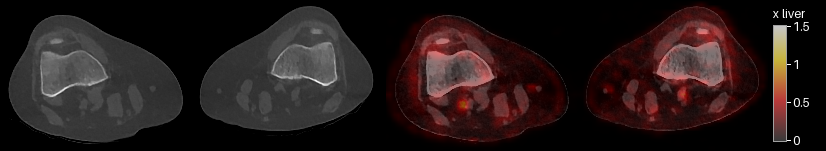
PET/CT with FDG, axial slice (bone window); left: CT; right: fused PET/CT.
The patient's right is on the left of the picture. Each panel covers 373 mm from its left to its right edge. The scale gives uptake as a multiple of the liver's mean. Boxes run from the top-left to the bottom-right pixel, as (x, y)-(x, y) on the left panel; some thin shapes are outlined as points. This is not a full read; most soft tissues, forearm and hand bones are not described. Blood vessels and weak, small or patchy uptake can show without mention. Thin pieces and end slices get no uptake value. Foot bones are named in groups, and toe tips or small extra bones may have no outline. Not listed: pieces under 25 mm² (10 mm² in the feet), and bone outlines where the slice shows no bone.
Knee region.
Outlined structures:
- Left femur: (271, 40)-(337, 85); about 0.1 x liver
- Right femur: (40, 49)-(107, 97); about 0.1 x liver
- Left kneecap: (309, 25)-(327, 33)
- Right kneecap: (43, 34)-(64, 42)